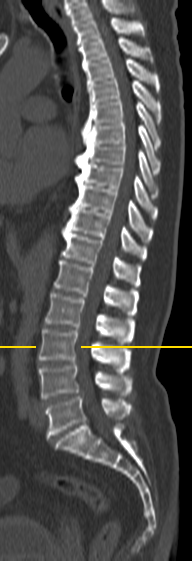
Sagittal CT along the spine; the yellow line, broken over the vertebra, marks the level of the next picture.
The line crosses the L3 vertebral body.
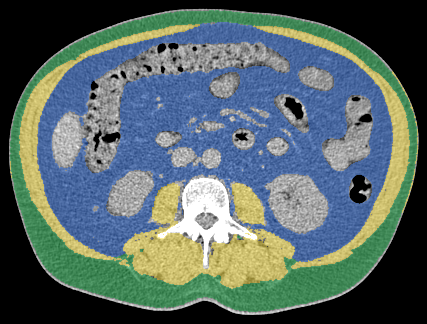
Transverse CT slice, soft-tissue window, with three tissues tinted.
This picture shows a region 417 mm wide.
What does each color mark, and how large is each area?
Yellow: skeletal muscle, 166 cm²
Blue: visceral fat, 379 cm²
Green: subcutaneous fat, 182 cm²